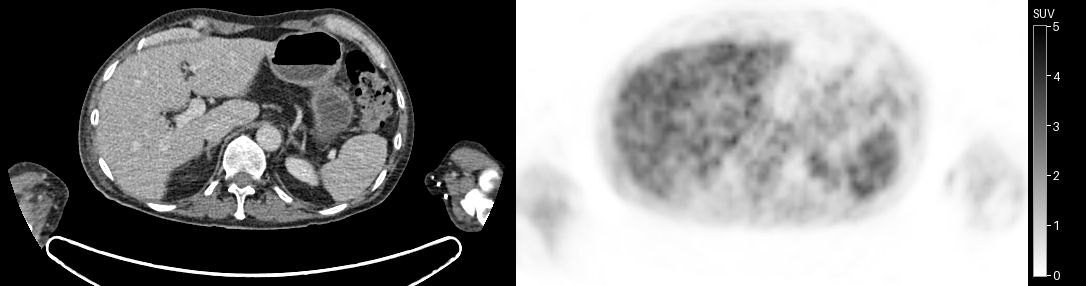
[18F]FDG PET/CT, axial view; CT on the left, PET in inverted gray scale on the right.
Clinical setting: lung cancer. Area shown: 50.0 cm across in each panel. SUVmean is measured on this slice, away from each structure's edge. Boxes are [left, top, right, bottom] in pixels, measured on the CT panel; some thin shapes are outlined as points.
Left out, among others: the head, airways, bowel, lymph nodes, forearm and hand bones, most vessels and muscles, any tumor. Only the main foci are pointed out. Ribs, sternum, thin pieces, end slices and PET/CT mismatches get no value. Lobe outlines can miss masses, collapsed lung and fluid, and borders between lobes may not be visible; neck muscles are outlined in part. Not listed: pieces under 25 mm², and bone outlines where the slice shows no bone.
The slice passes through the abdomen.
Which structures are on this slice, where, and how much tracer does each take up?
[{"structure": "left adrenal gland", "location": "[288, 129, 297, 145]"}, {"structure": "right adrenal gland", "location": "[201, 142, 219, 159]"}, {"structure": "left kidney", "location": "[284, 155, 317, 185]", "uptake": "SUVmean about 2.3, similar to the liver"}, {"structure": "liver", "location": "[97, 37, 274, 199]", "uptake": "SUVmean about 2.4"}, {"structure": "spleen", "location": "[321, 134, 387, 201]", "uptake": "SUVmean about 2.4, similar to the liver"}, {"structure": "stomach", "location": "[268, 29, 353, 141]", "uptake": "SUVmean about 0.7, well below the liver"}, {"structure": "aorta", "location": "[255, 125, 280, 150]", "uptake": "SUVmean about 1.9, below the liver"}, {"structure": "inferior vena cava", "location": "[203, 118, 233, 141]", "uptake": "SUVmean about 2.1, similar to the liver"}, {"structure": "portal and splenic vein", "location": "[175, 98, 205, 128]", "uptake": "SUVmean about 1.9, below the liver"}, {"structure": "left deep back muscles", "location": "[246, 194, 303, 219]", "uptake": "SUVmean about 1.2"}, {"structure": "right deep back muscles", "location": "[188, 195, 234, 216]", "uptake": "SUVmean about 1.0"}, {"structure": "left humerus", "location": "[461, 199, 475, 214] and [481, 183, 494, 196]"}, {"structure": "vertebra", "location": "[223, 137, 265, 176] and outline 234,185 240,189 248,186 254,191 246,194 243,199 242,219 235,216 238,208 237,195 233,191 229,191 229,188", "uptake": "SUVmean about 1.7"}, {"structure": "right ribs", "location": "[104, 62, 117, 79] and [91, 109, 97, 124] and [100, 158, 111, 177] and [204, 180, 218, 194] and [148, 202, 174, 210]"}, {"structure": "left ribs", "location": "[397, 89, 404, 107] and [395, 134, 400, 148] and [374, 171, 385, 188] and [275, 187, 291, 201] and [326, 203, 347, 213]"}]